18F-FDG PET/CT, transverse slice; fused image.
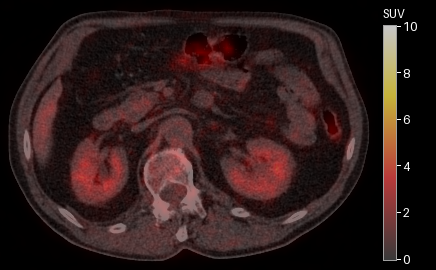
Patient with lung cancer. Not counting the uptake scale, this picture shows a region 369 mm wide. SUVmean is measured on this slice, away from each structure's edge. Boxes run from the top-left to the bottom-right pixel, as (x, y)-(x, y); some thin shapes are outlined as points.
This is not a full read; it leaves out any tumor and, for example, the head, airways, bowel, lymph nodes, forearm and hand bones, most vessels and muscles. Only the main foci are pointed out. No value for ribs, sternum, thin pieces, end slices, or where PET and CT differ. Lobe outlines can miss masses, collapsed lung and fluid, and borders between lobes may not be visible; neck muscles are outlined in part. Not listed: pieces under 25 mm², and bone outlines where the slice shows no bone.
Abdominal level.
[{"structure": "left kidney", "location": "(220, 138)-(294, 198)", "uptake": "SUVmean 2.2"}, {"structure": "right kidney", "location": "(70, 138)-(128, 203)", "uptake": "SUVmean 2.3"}, {"structure": "liver", "location": "(32, 82)-(62, 163)", "uptake": "SUVmean 1.5"}, {"structure": "pancreas", "location": "(117, 90)-(157, 121)", "uptake": "SUVmean 1.2"}, {"structure": "aorta", "location": "(161, 115)-(192, 144)", "uptake": "SUVmean 1.1"}, {"structure": "inferior vena cava", "location": "(132, 122)-(146, 131)"}, {"structure": "left deep back muscles", "location": "(192, 207)-(273, 246)", "uptake": "SUVmean 0.6"}, {"structure": "right deep back muscles", "location": "(100, 219)-(174, 251)", "uptake": "SUVmean 0.8"}, {"structure": "vertebrae (parts of two levels)", "location": "(144, 148)-(205, 223) and (183, 207)-(189, 211) and (166, 212)-(171, 218) and (177, 227)-(186, 240)", "uptake": "SUVmean 1.5"}, {"structure": "right ribs", "location": "(24, 130)-(29, 157) and (58, 207)-(80, 226) and (109, 224)-(123, 232)"}, {"structure": "left ribs", "location": "(347, 138)-(354, 158) and (233, 209)-(249, 215) and (283, 210)-(306, 223)"}]